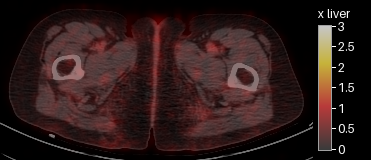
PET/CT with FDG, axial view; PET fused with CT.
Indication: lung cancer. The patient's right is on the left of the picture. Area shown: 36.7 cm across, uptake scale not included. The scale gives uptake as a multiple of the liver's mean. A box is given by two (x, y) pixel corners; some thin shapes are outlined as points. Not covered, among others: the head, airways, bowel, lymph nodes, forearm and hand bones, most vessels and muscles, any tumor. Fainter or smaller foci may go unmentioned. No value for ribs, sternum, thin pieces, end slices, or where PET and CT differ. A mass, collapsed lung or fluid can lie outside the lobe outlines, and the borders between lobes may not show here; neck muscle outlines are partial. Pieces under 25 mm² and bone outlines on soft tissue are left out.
Upper thighs.
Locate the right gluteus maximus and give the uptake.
Outline (43, 85) (78, 110) (108, 120) (112, 127) (104, 131) (88, 129) (42, 111) (37, 97); about 0.3 x liver.
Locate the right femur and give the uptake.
At (52, 54)-(83, 79); about 0.3 x liver.
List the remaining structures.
Left gluteus maximus: (195, 98)-(270, 136); about 0.2 x liver
Left femur: (227, 63)-(258, 91); about 0.2 x liver